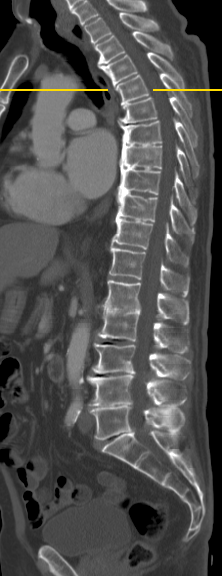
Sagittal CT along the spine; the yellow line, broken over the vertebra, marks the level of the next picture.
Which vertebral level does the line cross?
The slice is at T5.
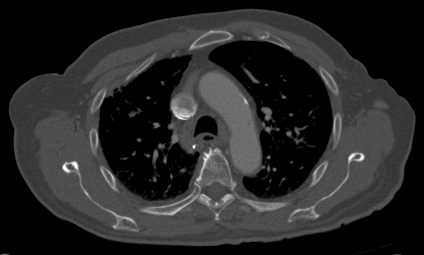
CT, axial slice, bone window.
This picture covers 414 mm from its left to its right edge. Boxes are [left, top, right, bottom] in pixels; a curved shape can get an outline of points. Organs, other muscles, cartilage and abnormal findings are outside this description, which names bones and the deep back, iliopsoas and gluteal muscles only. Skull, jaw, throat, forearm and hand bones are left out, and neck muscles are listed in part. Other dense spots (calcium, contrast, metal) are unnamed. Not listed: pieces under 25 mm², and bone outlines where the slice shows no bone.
Anatomy:
T5 vertebra: [197, 149, 231, 185] and [200, 197, 233, 219]
Part of T6: [200, 194, 210, 201] and [222, 194, 231, 199] and [183, 206, 190, 211] and [240, 206, 248, 210]
Left 2nd rib: [264, 33, 288, 48]
Left 3rd rib: [319, 66, 338, 93]
Left 4th rib: [334, 112, 341, 147]
Left 5th rib: [311, 160, 327, 185]
Left 6th rib: [246, 200, 287, 211]
Right 2nd rib: [126, 54, 155, 79]
Right 3rd rib: [91, 88, 105, 111]
Right 4th rib: [89, 128, 98, 153]
Right 5th rib: [100, 166, 116, 190]
Right 6th rib: outline 195,183 200,190 194,200 173,214 154,214 140,210 146,206 165,206 181,201 192,193
Sternum: [189, 30, 232, 49]
Left scapula: outline 353,152 361,152 364,158 353,161 341,186 317,204 315,209 319,215 288,220 294,209 313,205 340,184 347,172 348,156
Right scapula: outline 73,160 77,162 82,185 91,198 117,214 131,217 137,230 112,226 114,217 86,195 75,173 63,170 63,163
Left deep back muscles: [223, 205, 253, 222]
Right deep back muscles: [183, 206, 211, 224]